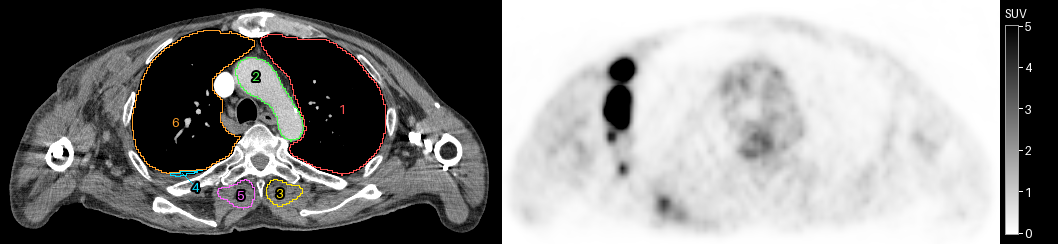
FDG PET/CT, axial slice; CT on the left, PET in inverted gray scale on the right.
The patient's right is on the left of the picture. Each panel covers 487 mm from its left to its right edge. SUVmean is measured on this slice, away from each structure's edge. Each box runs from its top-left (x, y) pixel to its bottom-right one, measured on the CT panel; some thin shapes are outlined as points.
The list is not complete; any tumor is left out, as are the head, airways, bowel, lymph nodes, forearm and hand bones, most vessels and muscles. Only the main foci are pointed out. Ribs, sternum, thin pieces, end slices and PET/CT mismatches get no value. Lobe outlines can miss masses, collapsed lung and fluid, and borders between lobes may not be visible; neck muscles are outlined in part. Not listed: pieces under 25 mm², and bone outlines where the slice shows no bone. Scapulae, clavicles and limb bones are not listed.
Thoracic level.
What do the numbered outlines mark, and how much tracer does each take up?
1: left upper lobe, SUVmean about 0.2
2: aorta, SUVmean about 1.3
3: left deep back muscles, SUVmean about 0.6
4: right lower lobe
5: right deep back muscles, SUVmean about 0.6
6: right upper lobe, SUVmean about 0.3
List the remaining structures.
Sternum: (237, 12) to (272, 36)
Vertebrae (parts of two levels): (240, 124) to (277, 152) and outline (247, 154) (258, 173) (263, 172) (269, 163) (271, 154) (277, 162) (286, 165) (299, 178) (292, 183) (276, 173) (269, 172) (261, 175) (249, 172) (240, 176) (234, 183) (224, 184) (221, 179) (233, 167) (242, 164) and (257, 179) to (263, 195); SUVmean about 1.0
Right ribs: (146, 40) to (171, 64) and (123, 93) to (134, 124) and outline (237, 146) (242, 152) (241, 160) (231, 165) (217, 184) (213, 181) (180, 195) (170, 192) (173, 185) (200, 176) (228, 158) and (130, 151) to (151, 179)
Left ribs: (358, 56) to (380, 84) and (386, 110) to (394, 135) and outline (283, 140) (291, 156) (339, 177) (343, 186) (329, 186) (298, 174) (277, 156) and (364, 156) to (380, 175)
An area of increased uptake lies in the chest, right of the midline, covering (100, 56) to (134, 142); peak over SUV 5, where the scale ends. There is a focus of increased uptake in the chest, right of the midline (peak SUV 4.4 in this picture), at (117, 163) to (125, 174). Focal uptake in the chest, right of the midline, at (156, 197) to (167, 212): peak SUV 3.8 in this picture. There is a focus of increased uptake in the chest, near the midline, next to the spine and a right rib (peak SUV 2.8 in this picture), at (243, 150) to (254, 156). At the edge of a vertebra, degenerative change or muscle can take up FDG; infection, inflammation or a tumor can look the same.